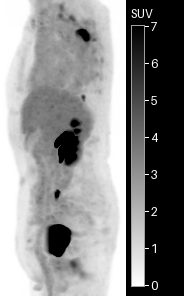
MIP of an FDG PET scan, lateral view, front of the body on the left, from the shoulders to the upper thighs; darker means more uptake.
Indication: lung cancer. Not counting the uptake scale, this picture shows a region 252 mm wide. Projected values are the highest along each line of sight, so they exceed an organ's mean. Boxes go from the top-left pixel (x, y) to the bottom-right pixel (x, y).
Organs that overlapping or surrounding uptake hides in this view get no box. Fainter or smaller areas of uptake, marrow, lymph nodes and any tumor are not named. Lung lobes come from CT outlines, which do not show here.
Visible uptake, head to foot:
- Liver: (17, 83) to (91, 160); projected value about SUV 3.6
- Urinary bladder: (26, 223) to (71, 257); peak over SUV 7, where the scale ends
- Kidney region: (51, 114) to (84, 170); peak over SUV 7, where the scale ends
A focus of increased uptake lies at the level of the chest, at (74, 28) to (90, 42); peak over SUV 7, where the scale ends.
Further areas of uptake project over the abdomen or pelvis at (53, 191) to (59, 199); peak over SUV 7, where the scale ends.